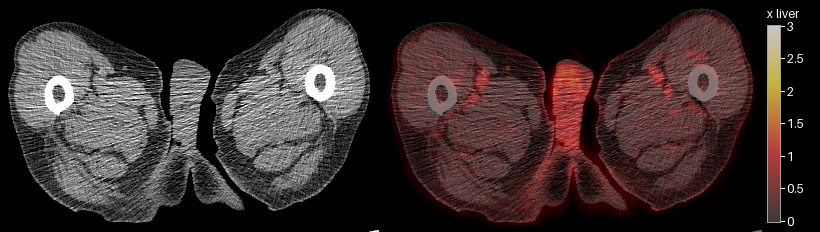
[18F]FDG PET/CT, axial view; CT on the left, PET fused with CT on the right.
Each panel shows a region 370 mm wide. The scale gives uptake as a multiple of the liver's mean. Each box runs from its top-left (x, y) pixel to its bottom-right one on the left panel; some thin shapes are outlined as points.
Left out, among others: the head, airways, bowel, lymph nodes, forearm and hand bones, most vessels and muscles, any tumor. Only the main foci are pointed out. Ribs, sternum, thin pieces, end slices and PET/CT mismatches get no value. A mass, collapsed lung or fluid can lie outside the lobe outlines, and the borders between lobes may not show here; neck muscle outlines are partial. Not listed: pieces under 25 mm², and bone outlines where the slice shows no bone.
Upper thighs.
Left gluteus maximus at (296, 159) to (312, 178). The right gluteus maximus is at (54, 155) to (113, 199), about 0.3 x liver. Left femur, (304, 64) to (335, 101), about 0.2 x liver. Right femur, (44, 75) to (73, 114), about 0.2 x liver.